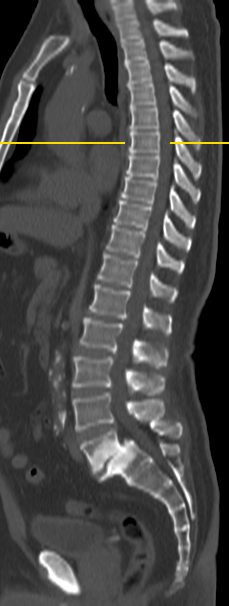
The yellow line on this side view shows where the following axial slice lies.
The line crosses the T7 vertebral body.
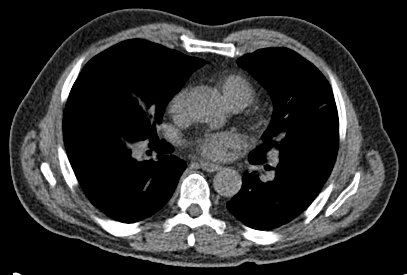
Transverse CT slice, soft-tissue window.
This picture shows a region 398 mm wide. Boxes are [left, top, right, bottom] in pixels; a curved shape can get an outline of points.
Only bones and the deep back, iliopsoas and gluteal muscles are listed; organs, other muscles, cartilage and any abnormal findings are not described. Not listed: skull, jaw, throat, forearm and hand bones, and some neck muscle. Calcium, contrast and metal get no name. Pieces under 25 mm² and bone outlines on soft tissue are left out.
On this slice:
- Part of T6: [188, 234, 193, 244]
- T7 vertebra: [163, 174, 225, 233]
- Left 5th rib: outline 331,77 344,107 345,133 342,139 340,139 340,122 338,121 337,103 332,89
- Left 6th rib: outline 329,187 331,187 321,209 305,223 306,211 314,203 314,200
- Left 7th rib: [243, 227, 276, 243]
- Right 5th rib: [61, 60, 80, 101]
- Right 6th rib: outline 60,148 67,157 77,182 71,187 73,190 64,178 61,169 60,153 58,152
- Right 7th rib: [98, 220, 139, 235]
- Left scapula: outline 356,174 358,174 359,179 355,191 335,210 326,214 328,208 349,186
- Right scapula: [42, 164, 54, 185]
- Left deep back muscles: [197, 228, 236, 250]
- Right deep back muscles: [148, 225, 187, 247]